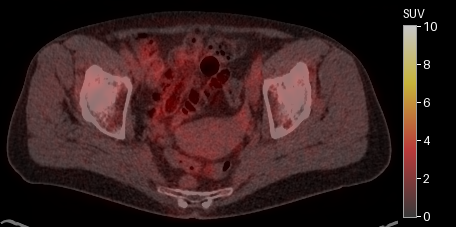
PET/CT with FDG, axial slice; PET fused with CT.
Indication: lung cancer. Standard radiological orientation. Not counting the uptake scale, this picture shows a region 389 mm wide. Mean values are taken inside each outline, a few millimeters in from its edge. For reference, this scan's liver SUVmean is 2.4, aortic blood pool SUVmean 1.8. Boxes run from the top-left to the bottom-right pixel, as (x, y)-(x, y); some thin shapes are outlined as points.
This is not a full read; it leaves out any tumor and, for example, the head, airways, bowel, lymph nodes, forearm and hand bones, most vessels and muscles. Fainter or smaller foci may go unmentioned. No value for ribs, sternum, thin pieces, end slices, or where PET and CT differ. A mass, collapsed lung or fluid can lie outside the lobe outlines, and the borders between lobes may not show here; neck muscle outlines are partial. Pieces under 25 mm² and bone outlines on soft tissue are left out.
Pelvis.
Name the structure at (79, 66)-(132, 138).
Right ilium and acetabulum, SUVmean 1.4.
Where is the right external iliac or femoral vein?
At (130, 59)-(143, 80).
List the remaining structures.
Left gluteus maximus: outline (361, 127) (364, 146) (355, 159) (296, 172) (258, 191) (245, 191) (245, 184) (251, 176) (285, 156) (323, 146) (342, 133); SUVmean 0.7
Left ilium and acetabulum: (262, 63)-(310, 138); SUVmean 1.4
Left iliopsoas: (262, 41)-(320, 74); SUVmean 0.9
Left gluteus medius: (299, 64)-(363, 145); SUVmean 0.8
Right gluteus medius: outline (44, 59) (52, 64) (56, 97) (61, 108) (76, 131) (95, 143) (83, 138) (59, 137) (31, 125) (28, 95) (34, 72); SUVmean 0.8
Left external iliac or femoral vein: (245, 72)-(258, 102); SUVmean 1.8, below the liver
Right gluteus maximus: outline (31, 126) (71, 143) (92, 147) (135, 167) (146, 175) (158, 195) (147, 194) (137, 186) (87, 169) (39, 162) (31, 154); SUVmean 0.7
Right iliopsoas: (76, 39)-(127, 74); SUVmean 0.9
Sacrum: (158, 187)-(232, 206); SUVmean 0.8
Left gluteus minimus: outline (324, 63) (332, 66) (326, 106) (314, 125) (298, 132) (315, 100); SUVmean 1.0
Left external iliac or femoral artery: (251, 58)-(261, 75)
Right gluteus minimus: outline (62, 63) (69, 66) (70, 89) (78, 101) (81, 114) (93, 128) (77, 122) (62, 97) (57, 75); SUVmean 0.9
Right external iliac or femoral artery: (121, 49)-(132, 60)